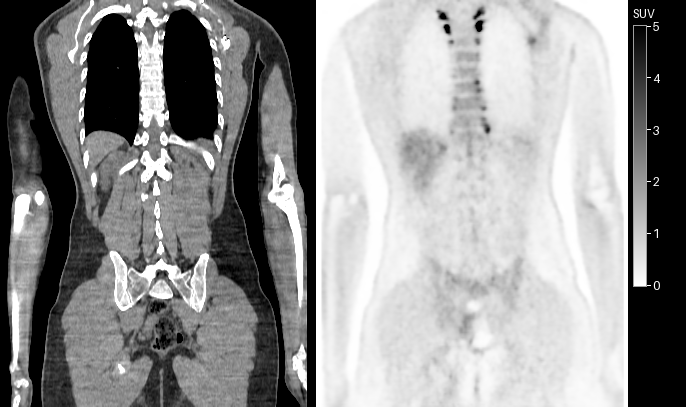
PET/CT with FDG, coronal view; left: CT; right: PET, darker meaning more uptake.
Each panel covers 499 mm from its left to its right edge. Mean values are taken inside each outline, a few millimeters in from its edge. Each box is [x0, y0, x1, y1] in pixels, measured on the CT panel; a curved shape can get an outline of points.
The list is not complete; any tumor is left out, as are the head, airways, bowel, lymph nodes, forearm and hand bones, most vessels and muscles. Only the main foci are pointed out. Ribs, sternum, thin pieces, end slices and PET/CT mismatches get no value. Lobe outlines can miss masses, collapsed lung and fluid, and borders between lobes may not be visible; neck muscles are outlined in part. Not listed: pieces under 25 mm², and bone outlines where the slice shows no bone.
The plane lies in the back part of the trunk.
Structures:
- Right kidney: [101, 167, 107, 188]
- Liver: [87, 132, 123, 164]; SUVmean 1.8
- Left lower lobe: [163, 35, 217, 138]; SUVmean 0.4, well below the liver
- Right lower lobe: [84, 42, 138, 143]; SUVmean 0.4, well below the liver
- Left upper lobe: [166, 11, 208, 45]; SUVmean 0.3, well below the liver
- Right upper lobe: [88, 14, 134, 66]; SUVmean 0.3 outside the foci, well below the liver
- Left deep back muscles: [160, 161, 205, 260] and [148, 0, 165, 11]; SUVmean 0.6
- Right deep back muscles: [118, 184, 156, 260] and [121, 0, 142, 13]; SUVmean 0.7
- Left gluteus maximus: [175, 277, 252, 406]; SUVmean 0.6
- Right gluteus maximus: [64, 279, 147, 406]; SUVmean 0.6
- Left gluteus medius: [207, 260, 219, 290]; SUVmean 0.7
- Right gluteus medius: [97, 254, 114, 301]; SUVmean 0.7
- Left ilium: [190, 254, 207, 311]; SUVmean 1.3
- Right ilium: [110, 251, 130, 310]; SUVmean 1.2
- Right ischium: [118, 363, 124, 373]
- Sacrum: [127, 268, 171, 304] and [169, 270, 192, 304]; SUVmean 1.4
- Left humerus: [268, 154, 291, 202]; SUVmean 0.2
- Right humerus: [35, 191, 42, 204]
- Left scapula: [221, 37, 228, 48] and [200, 0, 212, 11]
- Right scapula: outline 91,0 92,6 82,18 79,25 76,35 77,48 73,54 71,62 68,57 68,53 76,45 75,35 77,26
- Vertebrae (parts of 16 levels): [143, 0, 146, 4] and [163, 4, 166, 8] and [126, 5, 129, 13] and [136, 7, 156, 20] and [150, 18, 160, 25] and [135, 19, 143, 25] and [141, 33, 149, 48] and [151, 33, 158, 48] and [140, 49, 160, 64] and [140, 65, 161, 80] and [140, 81, 162, 95] and [141, 96, 163, 113] and [143, 114, 151, 127] and [154, 114, 163, 125] and [141, 132, 147, 145] and [160, 133, 167, 145] and [140, 149, 170, 178] and [141, 172, 145, 181] and [166, 172, 171, 180] and [152, 181, 159, 194] and [141, 195, 143, 199] and [154, 202, 159, 217] and [155, 221, 161, 238] and [157, 242, 163, 253] and [149, 260, 172, 273]; SUVmean 1.4
- Right ribs: outline 113,5 123,7 125,11 112,11 111,13 106,13 102,17 97,18 91,24 91,21 98,12 103,11 108,7 112,7 and [127, 19, 132, 24] and [83, 33, 90, 46] and [134, 33, 139, 41] and [138, 47, 139, 57] and [80, 53, 86, 64] and [81, 68, 86, 80] and [80, 89, 84, 101] and [79, 109, 82, 122] and [139, 114, 141, 120] and [80, 130, 83, 143] and [133, 135, 140, 145] and [83, 151, 87, 167] and [119, 160, 135, 174] and [91, 174, 95, 187]
- Left ribs: [175, 0, 194, 10] and [161, 16, 167, 22] and [200, 19, 210, 31] and [158, 32, 164, 39] and [210, 40, 216, 50] and [159, 44, 162, 53] and [214, 58, 220, 69] and [215, 75, 220, 87] and [217, 91, 221, 104] and [164, 112, 167, 120] and [218, 116, 223, 129] and [214, 137, 220, 152] and [175, 137, 181, 143] and [205, 153, 213, 169]
A focus of increased uptake lies in the chest, left of the midline, next to the left upper lobe and the spine, at [158, 21, 167, 31]; peak above SUV 5, the top of the scale. A focus of increased uptake lies at the edge of the right upper lobe, at [127, 25, 134, 34]; peak above SUV 5, the top of the scale. Focal uptake in the chest, right of the midline, next to the right upper lobe and a right rib, at [122, 12, 131, 20]: peak above SUV 5, the top of the scale. Focal uptake in the chest, left of the midline, next to a left rib and the spine, at [157, 9, 167, 18]: peak above SUV 5, the top of the scale. A focus of increased uptake lies in the chest, left of the midline, next to the left lower lobe, at [168, 125, 173, 132]; peak SUV 4.5 in this picture. Focal uptake at the edge of the right upper lobe, at [133, 40, 135, 43]: peak SUV 3.1 in this picture.